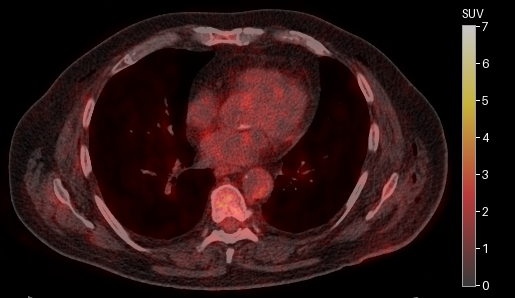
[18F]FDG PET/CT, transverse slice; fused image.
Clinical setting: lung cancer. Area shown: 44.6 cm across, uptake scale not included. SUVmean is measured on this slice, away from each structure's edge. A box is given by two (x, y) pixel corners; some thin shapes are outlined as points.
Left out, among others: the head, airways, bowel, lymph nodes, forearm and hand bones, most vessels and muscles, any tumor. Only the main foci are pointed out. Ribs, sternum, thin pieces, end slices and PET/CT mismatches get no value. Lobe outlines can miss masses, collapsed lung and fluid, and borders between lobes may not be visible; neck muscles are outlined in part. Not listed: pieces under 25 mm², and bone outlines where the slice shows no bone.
The slice passes through the chest.
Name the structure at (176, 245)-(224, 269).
Right deep back muscles, SUVmean about 0.7.
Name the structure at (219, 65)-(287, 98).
Right ventricle, SUVmean about 1.3.
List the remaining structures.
Left upper lobe: (291, 57)-(369, 152); SUVmean about 0.3
Aorta: (242, 168)-(272, 198) and (219, 100)-(246, 129); SUVmean about 1.7
Vertebrae (parts of two levels): (211, 185)-(247, 223) and outline (244, 228) (255, 234) (260, 243) (241, 238) (232, 243) (210, 241) (201, 250) (196, 247) (215, 230) (232, 234) and (227, 248)-(232, 261); SUVmean about 2.4
Left atrium: (202, 127)-(267, 164); SUVmean about 1.6
Left scapula: outline (394, 173) (397, 175) (397, 180) (393, 191) (381, 203) (375, 213) (367, 219) (368, 213) (379, 204) (383, 189)
Left lower lobe: (262, 130)-(367, 230); SUVmean about 0.5
Right lower lobe: (91, 145)-(214, 238); SUVmean about 0.5
Left ribs: (307, 36)-(331, 55) and (358, 74)-(372, 103) and (368, 125)-(377, 152) and (332, 173)-(366, 229)
Right ribs: (111, 54)-(133, 73) and (84, 100)-(93, 127) and (81, 147)-(90, 176) and outline (96, 197) (126, 231) (130, 240) (139, 247) (149, 250) (139, 250) (127, 243) (108, 223) (99, 209)
Right scapula: outline (56, 179) (59, 180) (66, 191) (73, 210) (89, 222) (92, 227) (87, 226) (68, 205) (56, 196) (53, 185)
Sternum: (207, 28)-(240, 44)
Right atrium: (184, 87)-(218, 129); SUVmean about 1.3
Left deep back muscles: (236, 244)-(284, 263); SUVmean about 0.7
Myocardium: (253, 77)-(309, 141); SUVmean about 1.3
Left ventricle: (248, 93)-(295, 133)
Right middle lobe: (90, 50)-(212, 158); SUVmean about 0.4